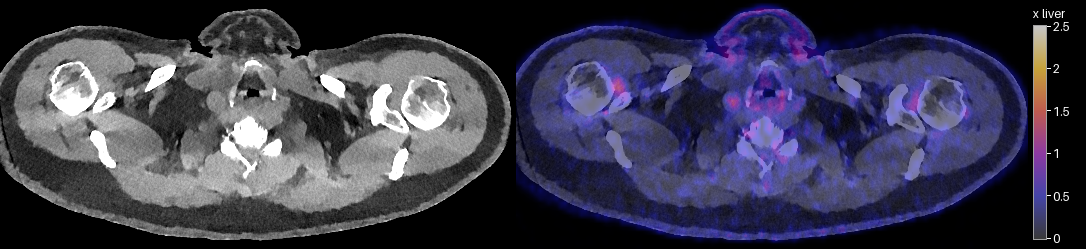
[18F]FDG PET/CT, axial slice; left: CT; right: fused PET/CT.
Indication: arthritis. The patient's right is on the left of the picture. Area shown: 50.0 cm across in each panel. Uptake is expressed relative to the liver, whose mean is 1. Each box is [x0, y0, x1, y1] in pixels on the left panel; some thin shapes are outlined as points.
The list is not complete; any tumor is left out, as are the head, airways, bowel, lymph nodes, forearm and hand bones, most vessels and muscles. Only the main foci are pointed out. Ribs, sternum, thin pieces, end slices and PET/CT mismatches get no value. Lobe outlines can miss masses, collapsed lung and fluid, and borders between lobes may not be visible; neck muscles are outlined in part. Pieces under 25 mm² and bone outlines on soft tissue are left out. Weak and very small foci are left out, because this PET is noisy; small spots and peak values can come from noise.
The slice passes through the middle of the neck.
Left deep back muscles (part) [260, 156, 287, 185]: mean uptake 0.4 times the liver's. Right deep back muscles (part), [209, 156, 240, 182], mean uptake 0.3 times the liver's. The left clavicle is at [319, 74, 344, 96], mean uptake 0.2 times the liver's. Right clavicle [146, 63, 175, 90]: mean uptake 0.1 times the liver's. The left humerus is at [401, 75, 450, 130], mean uptake 0.2 times the liver's. Right humerus [49, 60, 99, 116]: mean uptake 0.2 times the liver's. The left scapula is at [368, 85, 412, 134] and [388, 149, 409, 180], mean uptake 0.3 times the liver's. Right scapula, [86, 86, 129, 117] and [90, 131, 117, 168], mean uptake 0.4 times the liver's. The cervical vertebrae (parts of two levels) are at [233, 118, 263, 145] and [222, 131, 229, 137] and [262, 131, 268, 142] and [221, 138, 234, 150] and [264, 138, 281, 153] and [221, 147, 238, 156], mean uptake 0.5 times the liver's.